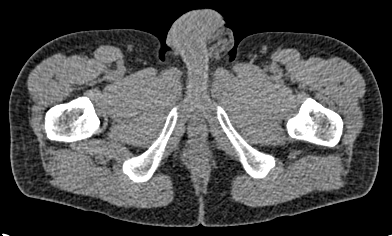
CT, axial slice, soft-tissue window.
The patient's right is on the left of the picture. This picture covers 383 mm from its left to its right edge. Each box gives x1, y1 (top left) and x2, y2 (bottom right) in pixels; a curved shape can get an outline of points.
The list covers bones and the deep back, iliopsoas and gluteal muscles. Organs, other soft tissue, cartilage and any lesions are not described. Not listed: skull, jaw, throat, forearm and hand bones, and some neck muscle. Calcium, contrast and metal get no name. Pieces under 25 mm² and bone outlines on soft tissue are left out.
Pelvis.
Left inferior pubic (ischiopubic) ramus and ischium: outline 216,106 223,109 232,128 247,145 274,158 274,165 263,177 252,176 245,170 219,124. The right inferior pubic (ischiopubic) ramus and ischium are at outline 173,108 177,117 157,167 146,181 133,181 125,173 124,163 150,148. Left femur: x1=287 y1=98 x2=342 y2=146. Right femur at x1=44 y1=97 x2=99 y2=141. Left gluteus maximus: x1=235 y1=157 x2=343 y2=204. Right gluteus maximus: x1=45 y1=151 x2=171 y2=205. Right iliopsoas: x1=91 y1=94 x2=101 y2=104.